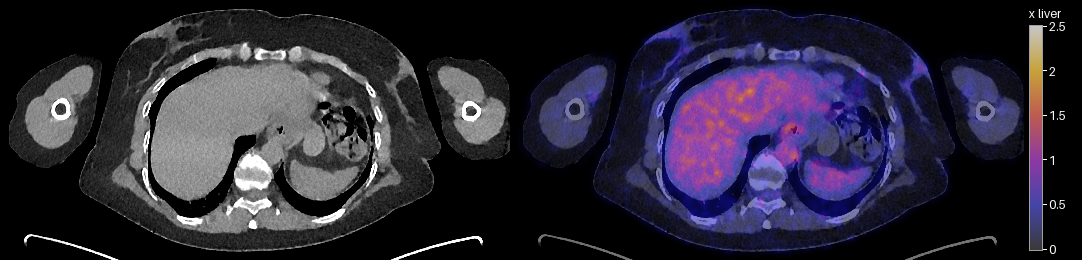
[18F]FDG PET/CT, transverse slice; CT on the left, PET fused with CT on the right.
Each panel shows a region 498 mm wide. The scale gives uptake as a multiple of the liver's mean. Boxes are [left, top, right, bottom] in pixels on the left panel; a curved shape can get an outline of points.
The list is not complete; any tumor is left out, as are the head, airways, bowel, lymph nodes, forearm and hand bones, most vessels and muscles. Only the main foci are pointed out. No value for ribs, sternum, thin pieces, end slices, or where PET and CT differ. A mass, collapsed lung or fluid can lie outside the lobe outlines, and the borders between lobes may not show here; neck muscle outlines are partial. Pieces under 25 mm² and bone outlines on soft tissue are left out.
Lower chest and upper abdomen.
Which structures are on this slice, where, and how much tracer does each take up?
[{"structure": "liver", "location": "[151, 65, 318, 199]"}, {"structure": "left lower lobe", "location": "outline 369,163 372,163 370,173 355,193 344,205 324,216 308,214 291,205 276,180 281,167 285,183 299,197 325,203 352,189 362,179"}, {"structure": "right lower lobe", "location": "outline 242,137 253,137 255,142 236,160 223,199 201,216 182,216 154,191 150,175 157,186 177,200 190,203 206,198 224,180 237,140 and [148, 100, 160, 126]"}, {"structure": "right middle lobe", "location": "outline 208,58 213,60 210,67 197,71 170,88 161,99 156,99 165,81 188,66"}, {"structure": "spleen", "location": "[290, 161, 358, 200]"}, {"structure": "stomach", "location": "[283, 117, 325, 156]"}, {"structure": "right ventricle", "location": "[313, 73, 328, 84]"}, {"structure": "aorta", "location": "[262, 139, 282, 163]", "uptake": "mean uptake 1.0 times the liver's"}, {"structure": "inferior vena cava", "location": "[236, 121, 249, 133]"}, {"structure": "left deep back muscles", "location": "[258, 210, 303, 229]", "uptake": "mean uptake 0.3 times the liver's"}, {"structure": "right deep back muscles", "location": "[209, 210, 248, 231]", "uptake": "mean uptake 0.2 times the liver's"}, {"structure": "left humerus", "location": "[462, 101, 482, 120]", "uptake": "mean uptake 0.1 times the liver's"}, {"structure": "right humerus", "location": "[51, 98, 69, 120]", "uptake": "mean uptake 0.1 times the liver's"}, {"structure": "sternum", "location": "[256, 50, 285, 58]"}, {"structure": "vertebrae (parts of three levels)", "location": "[236, 155, 270, 176] and [239, 183, 266, 189] and [236, 200, 270, 214] and [248, 221, 256, 228]"}, {"structure": "right ribs", "location": "[153, 79, 164, 91] and [142, 102, 151, 117] and [144, 132, 149, 152] and [142, 169, 157, 200] and [178, 216, 201, 225]"}, {"structure": "left ribs", "location": "[341, 67, 349, 74] and [367, 84, 374, 97] and [375, 107, 382, 121] and [375, 133, 380, 149] and [366, 162, 375, 188] and [312, 210, 343, 223]"}]